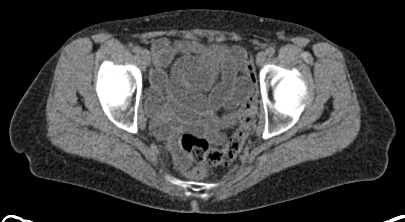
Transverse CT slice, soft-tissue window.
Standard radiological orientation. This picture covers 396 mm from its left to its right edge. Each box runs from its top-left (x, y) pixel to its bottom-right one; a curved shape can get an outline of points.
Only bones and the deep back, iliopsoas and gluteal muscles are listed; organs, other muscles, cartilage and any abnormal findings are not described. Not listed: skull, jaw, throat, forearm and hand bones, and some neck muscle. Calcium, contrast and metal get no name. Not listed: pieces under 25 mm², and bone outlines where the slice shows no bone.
The slice passes through the pelvis.
Structures:
Left ilium and acetabulum: (260, 65) to (304, 138)
Right ilium and acetabulum: (97, 62) to (141, 131)
Sacrum: (169, 179) to (214, 190)
Left femur: (273, 78) to (307, 108)
Left gluteus maximus: outline (352, 114) (356, 116) (358, 127) (347, 144) (324, 155) (288, 165) (251, 187) (226, 190) (243, 169) (278, 146) (333, 128)
Right gluteus maximus: outline (51, 106) (74, 125) (113, 137) (133, 149) (148, 165) (161, 172) (173, 186) (171, 190) (154, 187) (107, 162) (58, 145) (49, 133)
Left gluteus medius: (315, 69) to (353, 128)
Right gluteus medius: (51, 56) to (85, 124)
Left gluteus minimus: (302, 65) to (328, 122)
Right gluteus minimus: (77, 62) to (105, 118)
Left iliopsoas: (272, 45) to (302, 67)
Right iliopsoas: (101, 39) to (139, 64)